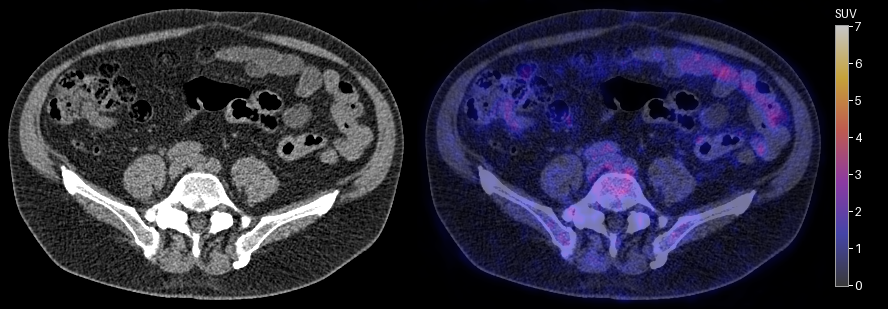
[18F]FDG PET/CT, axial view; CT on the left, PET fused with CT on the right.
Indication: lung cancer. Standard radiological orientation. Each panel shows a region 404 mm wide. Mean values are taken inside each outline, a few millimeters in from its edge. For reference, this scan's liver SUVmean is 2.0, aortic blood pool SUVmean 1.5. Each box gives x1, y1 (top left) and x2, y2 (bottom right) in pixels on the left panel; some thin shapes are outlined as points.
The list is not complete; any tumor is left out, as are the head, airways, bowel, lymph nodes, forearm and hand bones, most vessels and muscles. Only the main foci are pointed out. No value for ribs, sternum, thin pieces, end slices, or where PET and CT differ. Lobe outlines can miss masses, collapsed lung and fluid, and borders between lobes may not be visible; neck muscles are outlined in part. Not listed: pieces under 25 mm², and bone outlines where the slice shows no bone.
Lower abdomen, at the iliac crests.
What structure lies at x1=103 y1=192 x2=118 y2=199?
Right iliacus.
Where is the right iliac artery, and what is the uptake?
At x1=167 y1=141 x2=199 y2=159; SUVmean 1.8, similar to the liver.
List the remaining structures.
Right gluteus medius: outline 77,195 115,214 129,236 83,211 74,202; SUVmean 0.8
Right common iliac vein: x1=168 y1=158 x2=184 y2=177
Right deep back muscles: x1=160 y1=232 x2=192 y2=271; SUVmean 1.1
Left common iliac vein: x1=187 y1=154 x2=216 y2=173; SUVmean 1.6, below the liver
Right psoas: x1=123 y1=155 x2=164 y2=197; SUVmean 0.9
Left deep back muscles: x1=205 y1=237 x2=232 y2=273; SUVmean 0.7
Right ilium: outline 62,166 103,197 133,207 139,219 158,232 158,247 153,259 145,256 133,232 113,211 76,191 70,193 66,190; SUVmean 1.3
Left ilium: outline 334,191 338,193 326,213 308,214 282,223 250,252 246,265 234,268 237,238 252,231 263,217 284,214; SUVmean 1.2
Left iliac artery: x1=210 y1=158 x2=221 y2=171
Left gluteus medius: x1=267 y1=218 x2=313 y2=243; SUVmean 0.6
Left psoas: x1=231 y1=158 x2=275 y2=200; SUVmean 0.8
Sacrum: x1=145 y1=209 x2=166 y2=223 and x1=242 y1=215 x2=250 y2=227
Vertebra: x1=154 y1=174 x2=236 y2=211 and x1=163 y1=217 x2=189 y2=233 and x1=211 y1=220 x2=230 y2=231 and x1=193 y1=234 x2=198 y2=254; SUVmean 1.8